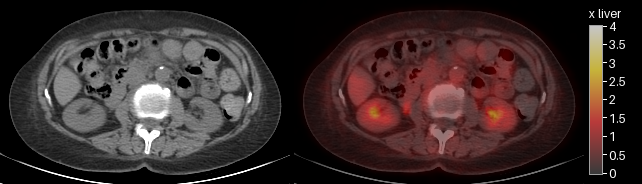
18F-FDG PET/CT, transverse slice; CT on the left, PET fused with CT on the right.
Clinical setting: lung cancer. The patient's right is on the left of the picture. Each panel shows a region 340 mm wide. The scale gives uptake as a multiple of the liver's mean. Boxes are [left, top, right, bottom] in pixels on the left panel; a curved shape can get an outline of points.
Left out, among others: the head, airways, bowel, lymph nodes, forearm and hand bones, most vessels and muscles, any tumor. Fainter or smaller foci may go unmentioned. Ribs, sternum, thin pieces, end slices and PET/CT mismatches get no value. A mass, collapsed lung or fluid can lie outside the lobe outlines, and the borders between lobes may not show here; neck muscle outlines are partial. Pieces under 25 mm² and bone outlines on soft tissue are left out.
Abdomen.
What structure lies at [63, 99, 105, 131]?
Right kidney, about 1.2 x liver.
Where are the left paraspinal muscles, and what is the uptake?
At [153, 135, 198, 157]; about 0.5 x liver.
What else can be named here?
Right rib: [45, 90, 49, 102]
IVC: [128, 72, 145, 85]
Aorta: [155, 67, 169, 81]
Left psoas muscle: [172, 100, 183, 126]
Left rib: [247, 94, 251, 102]
Right paraspinal muscles: [96, 134, 142, 155]; about 0.5 x liver
Vertebrae (parts of two levels): [135, 85, 169, 101] and [142, 113, 164, 117] and [135, 124, 140, 133] and [138, 129, 158, 153]
Right psoas muscle: [115, 100, 128, 124]; about 0.4 x liver
Left kidney: [184, 97, 222, 131]; about 1.2 x liver
Liver: [54, 67, 81, 104]; here 0.9 times the whole liver's mean
Increased uptake in or close to the left kidney lies at [195, 111, 204, 118]; up to 2.5 x liver. On PET there is increased uptake at [76, 108, 83, 116], in or next to the right kidney (up to 2.4 x liver).